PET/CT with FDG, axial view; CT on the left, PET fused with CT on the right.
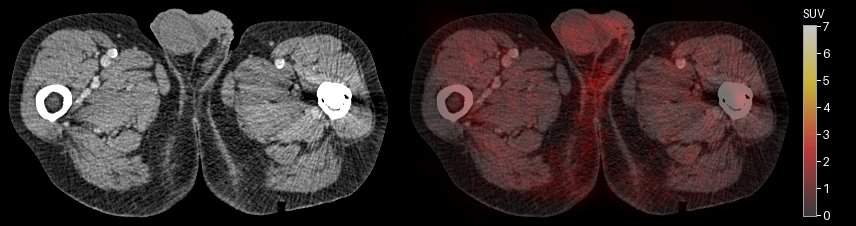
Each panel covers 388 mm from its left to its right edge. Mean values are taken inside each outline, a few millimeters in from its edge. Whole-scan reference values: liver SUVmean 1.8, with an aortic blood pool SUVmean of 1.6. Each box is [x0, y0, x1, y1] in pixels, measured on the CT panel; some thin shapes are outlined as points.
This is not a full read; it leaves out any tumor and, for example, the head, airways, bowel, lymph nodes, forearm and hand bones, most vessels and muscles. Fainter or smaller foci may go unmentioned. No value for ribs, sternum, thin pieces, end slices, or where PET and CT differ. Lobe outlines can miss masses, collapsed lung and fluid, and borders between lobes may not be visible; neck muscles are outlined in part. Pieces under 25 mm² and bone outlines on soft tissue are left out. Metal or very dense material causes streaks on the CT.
Level of the upper thighs, below the pelvic bones.
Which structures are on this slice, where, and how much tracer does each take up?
Left gluteus maximus, [273, 148, 332, 189], SUVmean 0.6. Right gluteus maximus, [72, 133, 143, 186], SUVmean 0.7. Left femur, [317, 81, 351, 119], SUVmean 0.6. Right femur, [36, 84, 71, 121], SUVmean 0.7.